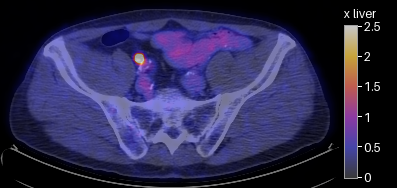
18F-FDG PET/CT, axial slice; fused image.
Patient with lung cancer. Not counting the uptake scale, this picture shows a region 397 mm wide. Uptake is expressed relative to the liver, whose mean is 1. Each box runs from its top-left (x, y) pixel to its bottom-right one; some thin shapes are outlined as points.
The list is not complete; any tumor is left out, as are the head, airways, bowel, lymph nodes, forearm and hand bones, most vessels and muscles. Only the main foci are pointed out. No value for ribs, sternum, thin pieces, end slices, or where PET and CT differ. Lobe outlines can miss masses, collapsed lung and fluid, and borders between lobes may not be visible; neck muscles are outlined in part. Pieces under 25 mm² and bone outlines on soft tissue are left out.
Pelvic level.
| Structure | Location | Uptake |
|---|---|---|
| left iliac artery | (222, 44) to (226, 49) and (204, 56) to (208, 60) | - |
| right iliac artery | (138, 60) to (150, 72) | - |
| left iliac vein | (183, 76) to (204, 90) | mean uptake 0.6 times the liver's |
| right iliac vein | (135, 75) to (149, 91) | - |
| left deep back muscles | (176, 145) to (197, 164) | mean uptake 0.3 times the liver's |
| right deep back muscles | (147, 145) to (167, 164) | mean uptake 0.3 times the liver's |
| left gluteus maximus | (212, 123) to (295, 163) | mean uptake 0.3 times the liver's |
| right gluteus maximus | (46, 125) to (122, 162) | mean uptake 0.3 times the liver's |
| left gluteus medius | (231, 63) to (309, 133) | mean uptake 0.3 times the liver's |
| right gluteus medius | (29, 72) to (110, 135) | mean uptake 0.3 times the liver's |
| left gluteus minimus | outline (289, 52) (293, 55) (294, 64) (283, 85) (268, 96) (251, 102) (252, 97) (273, 81) | mean uptake 0.3 times the liver's |
| right gluteus minimus | outline (48, 63) (72, 89) (91, 103) (80, 101) (62, 92) (54, 82) | - |
| left iliopsoas | (205, 38) to (276, 92) | mean uptake 0.2 times the liver's |
| right iliopsoas | (71, 48) to (134, 94) | mean uptake 0.3 times the liver's |
| left ilium | outline (279, 34) (289, 37) (294, 46) (284, 54) (274, 78) (266, 87) (243, 102) (217, 147) (211, 154) (202, 156) (197, 147) (219, 115) (221, 96) (244, 88) (260, 74) (277, 45) | mean uptake 0.3 times the liver's |
| right ilium | outline (60, 37) (79, 78) (90, 88) (121, 99) (125, 118) (146, 147) (141, 157) (133, 159) (121, 148) (100, 105) (72, 87) (55, 62) (44, 55) (44, 48) | mean uptake 0.4 times the liver's |
| sacrum | (122, 91) to (219, 153) | mean uptake 0.4 times the liver's |
Further areas of uptake in the abdomen or pelvis: (135, 54) to (143, 62); peak above 2.5 times the liver's mean, the top of the scale.